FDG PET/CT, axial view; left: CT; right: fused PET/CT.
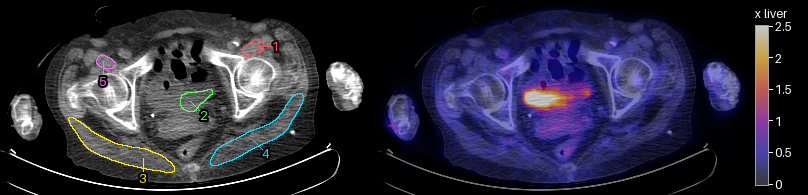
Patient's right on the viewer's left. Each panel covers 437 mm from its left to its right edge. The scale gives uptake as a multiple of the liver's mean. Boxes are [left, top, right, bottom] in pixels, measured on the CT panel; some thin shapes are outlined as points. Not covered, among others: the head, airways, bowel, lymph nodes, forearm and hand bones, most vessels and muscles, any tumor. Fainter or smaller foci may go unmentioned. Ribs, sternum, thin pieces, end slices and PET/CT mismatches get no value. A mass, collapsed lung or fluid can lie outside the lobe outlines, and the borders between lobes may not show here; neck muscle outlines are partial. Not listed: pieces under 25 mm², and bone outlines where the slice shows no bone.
The slice passes through the pelvis.
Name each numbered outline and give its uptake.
1: left iliopsoas, mean uptake 0.4 times the liver's
2: urinary bladder, peak uptake 2.4 times the liver's mean
3: right gluteus maximus, mean uptake 0.3 times the liver's
4: left gluteus maximus, mean uptake 0.3 times the liver's
5: right iliopsoas
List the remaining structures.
Left femoral artery: [233, 38, 240, 45]
Right femoral artery: [118, 50, 124, 56]
Left femoral vein: [227, 42, 234, 50]
Right femoral vein: [124, 51, 131, 59]
Left hip bone around the acetabulum: outline 206,49 242,57 244,62 235,73 236,81 250,91 263,94 260,102 240,118 234,116 236,104 230,75 223,66 209,60; mean uptake 0.4 times the liver's
Right hip bone around the acetabulum: outline 144,56 148,57 151,67 139,75 134,83 133,111 137,129 133,130 112,119 106,110 120,102 130,90 119,72; mean uptake 0.4 times the liver's
Left femur: [238, 58, 278, 94]; mean uptake 0.3 times the liver's
Right femur: [67, 73, 127, 110]; mean uptake 0.3 times the liver's
There is increased uptake at [148, 90, 183, 106] (peak above 2.5 times the liver's mean, the top of the scale).